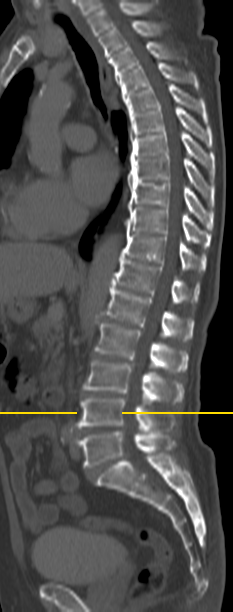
The yellow line on this side view shows where the following axial slice lies.
The line runs through the body of L4.
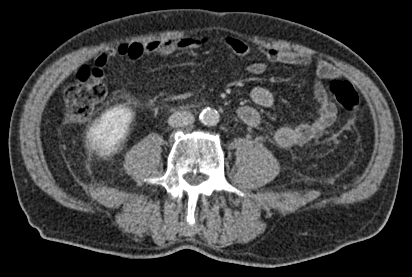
Transverse CT slice, soft-tissue window.
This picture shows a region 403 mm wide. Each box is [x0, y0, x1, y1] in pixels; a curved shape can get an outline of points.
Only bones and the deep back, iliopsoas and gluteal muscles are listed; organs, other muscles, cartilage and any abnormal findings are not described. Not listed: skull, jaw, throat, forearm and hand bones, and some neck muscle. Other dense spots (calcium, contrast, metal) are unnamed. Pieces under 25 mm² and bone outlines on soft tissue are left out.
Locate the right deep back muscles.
At [119, 193, 185, 242].
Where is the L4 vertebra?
Outline 179,132 183,135 195,132 218,136 222,175 226,183 242,193 222,188 214,188 210,194 199,192 192,223 188,222 190,195 184,188 173,194 159,183 145,180 161,178 165,174.
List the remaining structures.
Left deep back muscles: [199, 198, 262, 245]
Right psoas: [123, 135, 162, 178]
Left psoas: [233, 138, 276, 186]